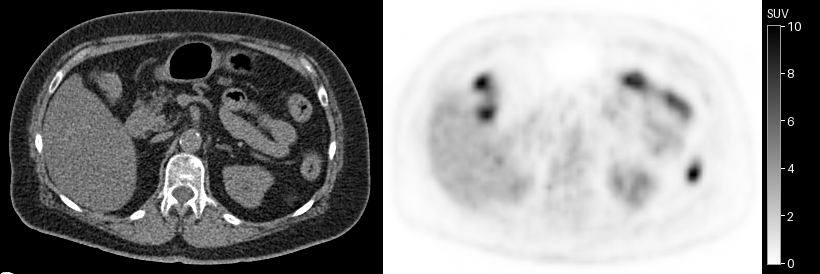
[18F]FDG PET/CT, transverse slice; left: CT; right: PET, darker meaning more uptake.
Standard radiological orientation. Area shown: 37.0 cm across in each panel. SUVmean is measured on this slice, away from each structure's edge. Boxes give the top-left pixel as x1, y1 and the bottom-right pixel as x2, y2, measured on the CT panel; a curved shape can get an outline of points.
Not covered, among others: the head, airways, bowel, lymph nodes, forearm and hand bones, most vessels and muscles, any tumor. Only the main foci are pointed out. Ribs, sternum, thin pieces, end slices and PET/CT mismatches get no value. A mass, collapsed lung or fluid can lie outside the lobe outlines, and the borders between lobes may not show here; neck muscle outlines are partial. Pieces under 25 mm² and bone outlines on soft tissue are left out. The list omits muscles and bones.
The slice passes through the abdomen.
The left adrenal gland is at x1=216 y1=143 x2=230 y2=150. Left kidney, x1=222 y1=165 x2=273 y2=207, SUVmean about 3.4, above the liver. The liver is at x1=43 y1=74 x2=136 y2=210, SUVmean about 2.6 outside the focus. Pancreas x1=142 y1=86 x2=173 y2=130: SUVmean about 1.2, below the liver. The stomach is at x1=156 y1=42 x2=221 y2=82 and x1=223 y1=50 x2=256 y2=73, SUVmean about 0.1; within 1 cm of its outline or inside it: peak SUV 8.7 in this picture. The aorta is at x1=180 y1=128 x2=201 y2=150, SUVmean about 2.4, similar to the liver. The inferior vena cava is at x1=152 y1=131 x2=171 y2=141.
Increased uptake in or close to the left kidney lies at x1=233 y1=179 x2=238 y2=187 and x1=249 y1=176 x2=263 y2=196; highest among them: peak SUV 4.4 in this picture.
A focus of increased uptake lies at the edge of the liver, at x1=90 y1=74 x2=113 y2=123; peak over SUV 10, where the scale ends.
There is increased uptake outside the named organs at x1=278 y1=92 x2=306 y2=118, x1=304 y1=162 x2=317 y2=182 and x1=246 y1=86 x2=267 y2=93 (highest among them: peak over SUV 10, where the scale ends).